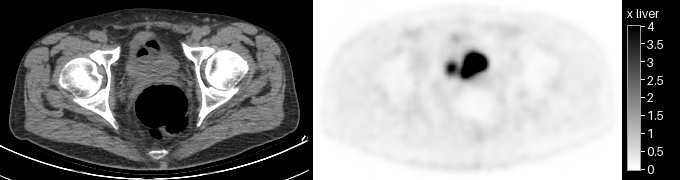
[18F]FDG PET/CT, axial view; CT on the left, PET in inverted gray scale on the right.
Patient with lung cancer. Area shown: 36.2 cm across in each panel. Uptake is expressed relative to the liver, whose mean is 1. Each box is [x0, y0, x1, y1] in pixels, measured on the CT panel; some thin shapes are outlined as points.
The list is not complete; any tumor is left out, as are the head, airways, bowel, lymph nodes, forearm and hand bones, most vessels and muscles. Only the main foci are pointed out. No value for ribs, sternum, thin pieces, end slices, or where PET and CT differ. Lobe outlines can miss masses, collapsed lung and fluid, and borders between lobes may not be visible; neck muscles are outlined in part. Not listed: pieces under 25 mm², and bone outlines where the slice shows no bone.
The slice passes through the pelvis.
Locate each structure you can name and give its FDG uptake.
Urinary bladder [126, 53, 178, 77]: peak above 4 times the liver's mean, the top of the scale. The left femoral artery is at [201, 26, 210, 35]. Right femoral artery at [89, 32, 97, 40]. Left external iliac or femoral vein: [191, 30, 202, 41]. Right external iliac or femoral vein: [97, 33, 107, 43]. Left gluteus maximus outline 276,100 281,104 281,118 276,124 234,134 189,155 179,154 179,149 205,128 243,109: mean uptake 0.3 times the liver's. Right gluteus maximus outline 32,114 96,128 127,143 135,150 137,157 131,159 95,145 40,135 28,126: mean uptake 0.3 times the liver's. The left gluteus medius is at [255, 63, 280, 103], mean uptake 0.3 times the liver's. The right gluteus medius is at [25, 73, 51, 114], mean uptake 0.3 times the liver's. Left gluteus minimus at [245, 54, 266, 95]. Right gluteus minimus at [43, 74, 65, 106]. Left iliopsoas, [208, 27, 242, 47], mean uptake 0.3 times the liver's. Right iliopsoas [58, 36, 92, 51]: mean uptake 0.4 times the liver's. Left hip bone around the acetabulum, outline 183,45 213,49 212,58 207,65 210,78 218,85 236,89 226,101 207,113 199,125 202,90 195,64 185,53, mean uptake 0.4 times the liver's. Right hip bone around the acetabulum outline 117,48 118,56 109,66 107,94 108,108 113,117 112,125 101,115 79,104 76,99 89,95 97,87 98,72 90,55 96,51: mean uptake 0.5 times the liver's. Coccyx or lowest sacrum: [150, 150, 166, 158]. Left femur, [206, 49, 247, 90], mean uptake 0.1 times the liver's. Right femur [59, 57, 101, 97]: mean uptake 0.2 times the liver's.